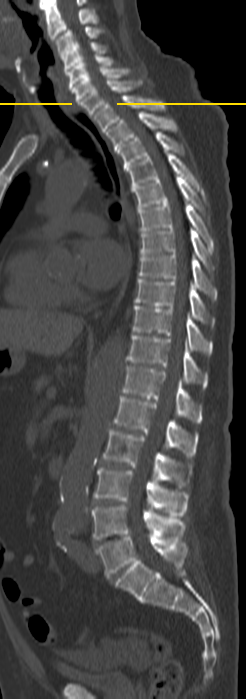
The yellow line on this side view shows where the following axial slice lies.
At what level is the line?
The line crosses the C7 vertebral body.
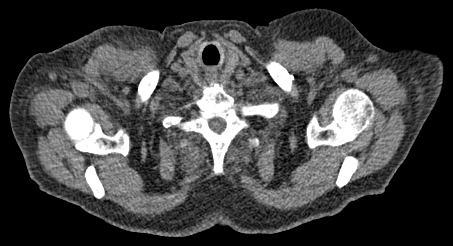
Transverse CT slice, soft-tissue window.
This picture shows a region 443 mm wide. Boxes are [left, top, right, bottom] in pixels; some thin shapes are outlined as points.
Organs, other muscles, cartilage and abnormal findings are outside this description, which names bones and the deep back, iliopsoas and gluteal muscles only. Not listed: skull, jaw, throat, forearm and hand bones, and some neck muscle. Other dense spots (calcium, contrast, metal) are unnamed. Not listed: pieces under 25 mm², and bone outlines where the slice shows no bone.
On this slice:
C7 vertebra: [196, 85, 233, 112]
Part of T1: outline 229,110 233,110 248,126 231,137 222,156 221,170 216,172 208,139 198,130 180,129 179,124 204,119 212,133 221,134 228,122 220,114 and [203, 113, 211, 118]
Part of T2: [249, 139, 258, 144]
Left 1st rib: [241, 104, 278, 116]
Right 1st rib: [163, 116, 181, 127]
Left clavicle: [267, 62, 292, 93]
Right clavicle: [139, 70, 158, 102]
Left humerus: [332, 89, 374, 136]
Right humerus: [64, 107, 99, 142]
Left scapula: [307, 117, 355, 149] and [336, 157, 359, 186]
Right scapula: [74, 127, 128, 155] and [84, 165, 104, 197]
Left deep back muscles: [226, 139, 251, 173]
Right deep back muscles: [182, 136, 210, 173]